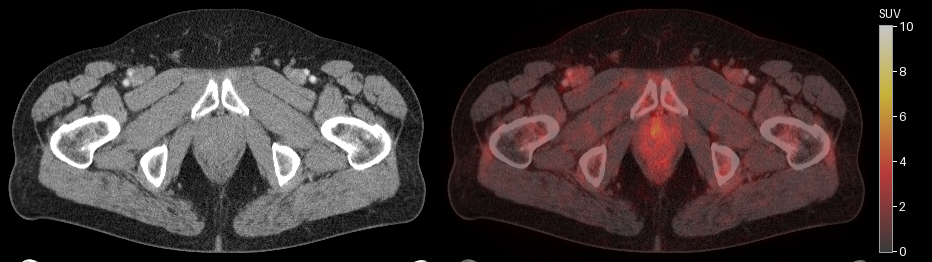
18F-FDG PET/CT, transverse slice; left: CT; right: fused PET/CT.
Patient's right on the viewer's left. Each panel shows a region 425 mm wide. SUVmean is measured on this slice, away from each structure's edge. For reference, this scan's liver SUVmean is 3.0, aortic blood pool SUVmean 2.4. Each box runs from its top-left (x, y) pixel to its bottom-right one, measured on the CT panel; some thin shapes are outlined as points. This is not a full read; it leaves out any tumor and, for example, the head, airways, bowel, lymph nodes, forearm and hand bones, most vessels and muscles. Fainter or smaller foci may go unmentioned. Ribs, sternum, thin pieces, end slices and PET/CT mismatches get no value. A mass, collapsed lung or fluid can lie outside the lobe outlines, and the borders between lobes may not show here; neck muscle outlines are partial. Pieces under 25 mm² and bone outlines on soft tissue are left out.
Pelvis.
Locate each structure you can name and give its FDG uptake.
| Structure | Location | Uptake |
|---|---|---|
| left gluteus maximus | (239, 168) to (395, 235) | SUVmean 0.7 |
| right gluteus maximus | (45, 164) to (199, 233) | SUVmean 0.6 |
| left iliopsoas | (322, 87) to (344, 112) | SUVmean 1.1 |
| right iliopsoas | (94, 87) to (119, 110) | SUVmean 1.0 |
| left ischium | (272, 142) to (299, 186) | SUVmean 1.9 |
| left pubic bone | (222, 77) to (248, 116) | SUVmean 2.2 |
| right ischium | (140, 145) to (167, 186) | SUVmean 1.5 |
| right pubic bone | (191, 79) to (218, 120) | SUVmean 2.1 |
| left femur | (320, 116) to (390, 169) | SUVmean 1.1 |
| right femur | (50, 114) to (120, 168) | SUVmean 1.1 |
There is increased uptake outside the named organs at (213, 125) to (219, 134) (peak SUV 5.1 in this picture).